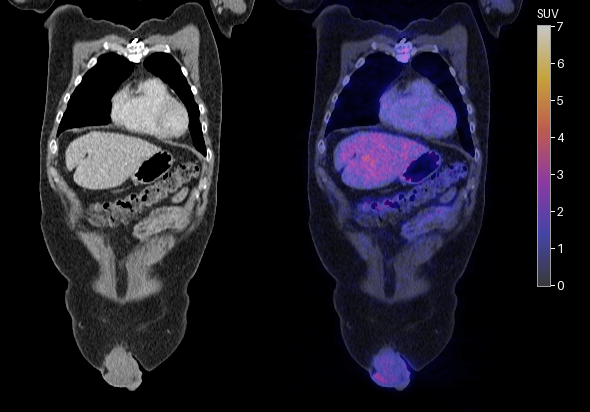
FDG PET/CT, coronal view; CT on the left, PET fused with CT on the right.
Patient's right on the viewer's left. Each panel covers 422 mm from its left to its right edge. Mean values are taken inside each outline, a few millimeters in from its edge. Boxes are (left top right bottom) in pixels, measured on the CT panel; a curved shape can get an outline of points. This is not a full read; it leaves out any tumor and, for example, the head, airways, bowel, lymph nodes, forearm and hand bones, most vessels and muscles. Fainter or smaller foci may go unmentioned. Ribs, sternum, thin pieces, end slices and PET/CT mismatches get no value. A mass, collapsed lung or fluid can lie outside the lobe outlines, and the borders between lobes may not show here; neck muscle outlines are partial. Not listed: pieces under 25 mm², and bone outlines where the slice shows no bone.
The plane lies in the front part of the trunk.
Liver, (65 131 159 188), SUVmean 2.2. The right middle lobe is at (58 84 118 134), SUVmean 0.4. Left upper lobe, outline 159,52 168,54 177,64 197,105 198,123 200,124 204,153 197,149 192,139 185,103 168,83 152,74 143,65 143,62 149,56, SUVmean 0.4. The right upper lobe is at (77 54 132 89), SUVmean 0.5. The stomach is at (129 150 172 183), SUVmean 1.4. Myocardium (154 99 188 138): SUVmean 1.8. Right atrium (112 92 125 123): SUVmean 1.5. Left ventricle, (164 109 184 132), SUVmean 1.6. Right ventricle, (122 79 170 138), SUVmean 1.4. Sternum: (126 39 143 61). Right ribs: (88 58 95 68) and (75 77 80 85) and (63 94 68 102) and (56 112 62 123) and (49 140 55 151). The left ribs are at (181 67 186 76) and (191 86 195 93) and (199 105 203 113) and (201 124 205 132) and (206 148 210 160).